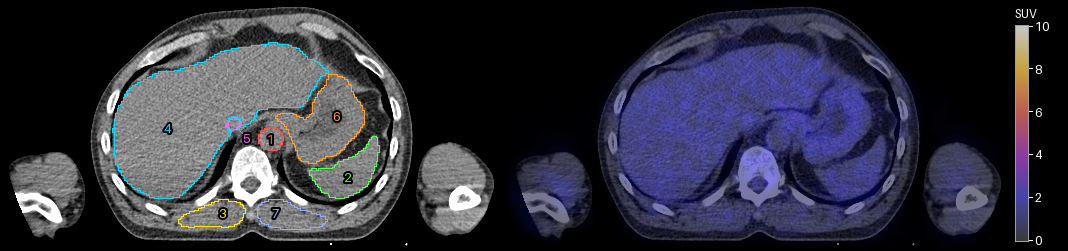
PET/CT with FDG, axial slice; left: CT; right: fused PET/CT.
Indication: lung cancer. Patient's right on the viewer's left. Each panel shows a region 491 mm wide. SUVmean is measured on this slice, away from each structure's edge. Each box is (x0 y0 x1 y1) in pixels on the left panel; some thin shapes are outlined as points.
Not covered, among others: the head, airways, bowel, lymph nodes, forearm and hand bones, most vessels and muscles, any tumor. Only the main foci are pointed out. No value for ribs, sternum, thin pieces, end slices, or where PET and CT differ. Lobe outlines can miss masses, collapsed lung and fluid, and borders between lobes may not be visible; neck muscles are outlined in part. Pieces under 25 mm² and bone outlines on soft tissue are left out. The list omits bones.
Level of the lung bases and upper abdomen.
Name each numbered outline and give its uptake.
1: aorta, mean SUV 1.1, below the liver
2: spleen, mean SUV 1.4, similar to the liver
3: right paraspinal muscles, mean SUV 1.0
4: liver, mean SUV 1.4
5: IVC
6: stomach with its contents, mean SUV 1.7, above the liver
7: left paraspinal muscles, mean SUV 0.8
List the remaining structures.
Lower lobe of the left lung: (371 73 391 113) and (340 182 374 204) and (278 164 282 175)
Lower lobe of the right lung: (212 147 230 181) and (126 70 142 86)